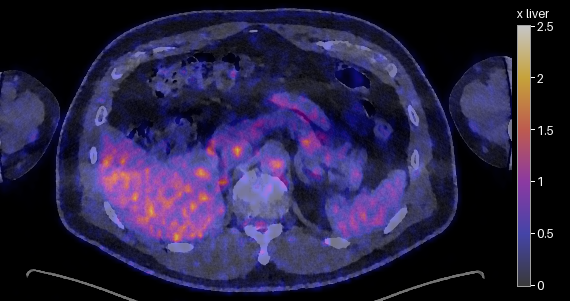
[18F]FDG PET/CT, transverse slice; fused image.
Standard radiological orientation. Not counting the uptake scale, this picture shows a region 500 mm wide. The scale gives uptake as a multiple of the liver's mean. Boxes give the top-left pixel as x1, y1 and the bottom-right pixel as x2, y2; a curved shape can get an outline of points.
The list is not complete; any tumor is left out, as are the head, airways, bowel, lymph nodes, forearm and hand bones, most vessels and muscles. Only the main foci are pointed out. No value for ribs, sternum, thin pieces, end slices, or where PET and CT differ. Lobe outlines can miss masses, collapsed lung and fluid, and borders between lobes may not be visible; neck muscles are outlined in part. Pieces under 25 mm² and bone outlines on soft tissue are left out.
Abdomen.
Left adrenal: x1=299 y1=172 x2=311 y2=183. Right adrenal at x1=215 y1=166 x2=231 y2=188. Liver x1=98 y1=126 x2=225 y2=238: here 1.0 times the whole liver's mean. Pancreas, outline 276,109 291,110 303,117 322,146 337,147 349,143 351,149 360,147 367,157 360,186 351,188 334,166 304,159 301,135 286,122 275,125 259,120 251,128 239,129 236,126 242,120, about 0.6 x liver. Spleen, x1=327 y1=170 x2=406 y2=235, about 0.8 x liver. Aorta, x1=261 y1=150 x2=287 y2=174, about 1.0 x liver. IVC x1=221 y1=141 x2=251 y2=165: about 1.0 x liver. Portal or splenic vein at x1=244 y1=121 x2=275 y2=134 and x1=304 y1=160 x2=321 y2=172. The left paraspinal muscles are at x1=271 y1=233 x2=342 y2=271, about 0.2 x liver. Right paraspinal muscles, x1=181 y1=233 x2=257 y2=275, about 0.2 x liver. The left humerus is at x1=508 y1=120 x2=511 y2=139. The vertebrae (parts of two levels) are at x1=233 y1=173 x2=284 y2=217 and x1=269 y1=223 x2=281 y2=229 and x1=244 y1=224 x2=254 y2=231 and outline 269,230 280,230 280,234 269,239 266,244 268,262 261,263 258,258 261,244 245,232 257,232 264,235. Right ribs: x1=95 y1=107 x2=106 y2=124 and x1=91 y1=148 x2=96 y2=163 and x1=104 y1=202 x2=123 y2=229 and x1=169 y1=244 x2=194 y2=251. Left ribs: x1=409 y1=107 x2=417 y2=124 and x1=412 y1=150 x2=417 y2=169 and x1=383 y1=208 x2=405 y2=234 and x1=324 y1=238 x2=348 y2=247.